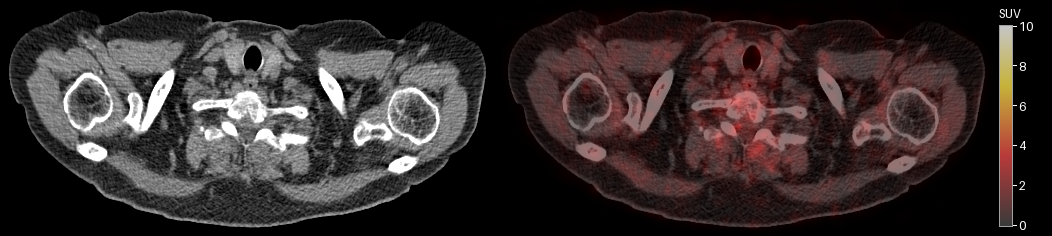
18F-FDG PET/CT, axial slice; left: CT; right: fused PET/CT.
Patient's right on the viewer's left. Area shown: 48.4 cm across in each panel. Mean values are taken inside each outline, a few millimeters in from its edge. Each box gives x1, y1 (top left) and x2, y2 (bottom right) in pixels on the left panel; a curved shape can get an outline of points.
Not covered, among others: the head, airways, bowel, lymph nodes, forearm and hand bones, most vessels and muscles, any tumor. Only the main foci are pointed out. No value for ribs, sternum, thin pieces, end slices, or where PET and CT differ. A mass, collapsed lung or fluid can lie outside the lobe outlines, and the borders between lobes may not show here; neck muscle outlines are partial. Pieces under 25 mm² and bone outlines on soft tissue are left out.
Lower neck and top of the chest.
| Structure | Location | Uptake |
|---|---|---|
| left thyroid lobe | x1=261 y1=47 x2=281 y2=78 | SUVmean 1.4 |
| right thyroid lobe | x1=225 y1=43 x2=245 y2=74 | SUVmean 1.2 |
| left deep back muscles | x1=249 y1=143 x2=279 y2=174 | SUVmean 1.8 |
| right deep back muscles | x1=209 y1=138 x2=238 y2=168 | SUVmean 1.2 |
| left clavicle | x1=319 y1=68 x2=343 y2=112 | SUVmean 0.8 |
| right clavicle | outline 171,69 173,79 157,113 144,131 134,134 140,127 155,86 | SUVmean 1.0 |
| left humerus | x1=388 y1=87 x2=439 y2=144 | SUVmean 0.5 |
| right humerus | x1=64 y1=73 x2=113 y2=130 | SUVmean 0.6 |
| left scapula | x1=354 y1=119 x2=395 y2=144 and x1=389 y1=156 x2=416 y2=173 | SUVmean 1.0 |
| right scapula | x1=110 y1=96 x2=142 y2=133 and x1=78 y1=142 x2=105 y2=161 | SUVmean 1.1 |
| vertebrae (parts of three levels) | x1=236 y1=91 x2=256 y2=99 and x1=228 y1=100 x2=262 y2=122 and x1=222 y1=121 x2=236 y2=134 and x1=226 y1=123 x2=236 y2=133 and x1=205 y1=126 x2=222 y2=139 and x1=256 y1=129 x2=284 y2=150 | SUVmean 2.0 |
| right ribs | x1=192 y1=100 x2=230 y2=110 and x1=201 y1=128 x2=210 y2=135 | - |
| left ribs | x1=287 y1=106 x2=307 y2=117 and x1=280 y1=134 x2=307 y2=144 | - |